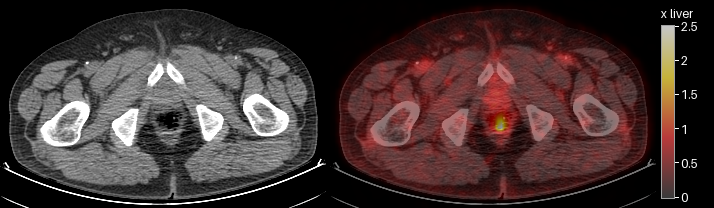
PET/CT with FDG, axial view; left: CT; right: fused PET/CT.
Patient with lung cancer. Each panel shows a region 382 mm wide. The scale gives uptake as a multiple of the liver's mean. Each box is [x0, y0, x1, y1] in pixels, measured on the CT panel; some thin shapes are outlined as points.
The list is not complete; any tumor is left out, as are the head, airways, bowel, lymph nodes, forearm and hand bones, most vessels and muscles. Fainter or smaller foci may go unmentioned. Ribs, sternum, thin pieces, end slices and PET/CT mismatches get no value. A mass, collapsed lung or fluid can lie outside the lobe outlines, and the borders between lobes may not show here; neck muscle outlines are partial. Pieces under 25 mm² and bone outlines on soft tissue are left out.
The slice passes through the pelvis.
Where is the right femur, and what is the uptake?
At [41, 101, 88, 145]; mean uptake 0.3 times the liver's.
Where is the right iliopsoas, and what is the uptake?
At [63, 79, 81, 99]; mean uptake 0.4 times the liver's.
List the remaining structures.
Right gluteus maximus: [44, 146, 156, 182]; mean uptake 0.3 times the liver's
Left iliopsoas: [247, 73, 262, 92]; mean uptake 0.3 times the liver's
Left gluteus maximus: [188, 141, 294, 180]; mean uptake 0.3 times the liver's
Right pubic body: [148, 64, 162, 86]
Left ischium: [196, 105, 223, 140]; mean uptake 0.3 times the liver's
Left pubic bone: [167, 62, 184, 85]
Left femur: [243, 94, 288, 135]; mean uptake 0.2 times the liver's
Right ischium: [112, 109, 137, 145]; mean uptake 0.4 times the liver's